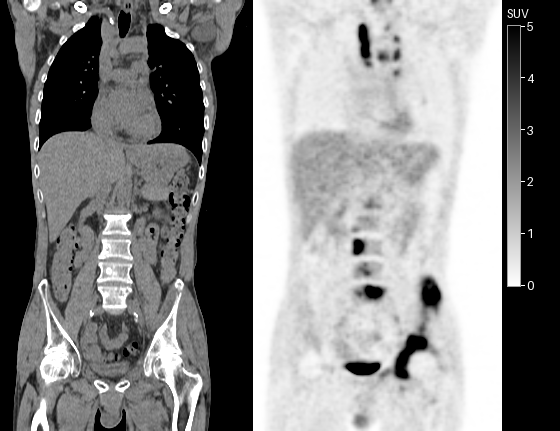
PET/CT with FDG, coronal view; left: CT; right: PET, darker meaning more uptake.
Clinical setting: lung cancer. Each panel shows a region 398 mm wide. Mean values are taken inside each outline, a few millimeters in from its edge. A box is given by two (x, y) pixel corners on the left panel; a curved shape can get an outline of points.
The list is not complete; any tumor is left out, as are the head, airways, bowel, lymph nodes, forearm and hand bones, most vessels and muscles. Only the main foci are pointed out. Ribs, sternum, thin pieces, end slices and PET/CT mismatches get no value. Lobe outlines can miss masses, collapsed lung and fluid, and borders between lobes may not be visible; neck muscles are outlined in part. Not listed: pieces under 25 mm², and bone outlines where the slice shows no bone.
The plane lies in the middle of the trunk.
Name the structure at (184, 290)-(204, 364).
Left gluteus medius, mean SUV 0.7.
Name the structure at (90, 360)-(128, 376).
Bladder, peak above the display maximum of SUV 5.
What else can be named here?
Right atrium: (92, 97)-(113, 128); mean SUV 0.9
Right gluteus minimus: (31, 307)-(47, 357); mean SUV 0.8
Left ribs: (165, 28)-(178, 36) and (186, 43)-(193, 50) and (197, 64)-(202, 72) and (200, 81)-(204, 89) and (203, 97)-(207, 106) and (203, 116)-(208, 128) and (203, 139)-(206, 151) and (198, 165)-(202, 177) and (193, 191)-(197, 203)
Left iliac vein: (127, 300)-(143, 325); mean SUV 1.0
Right iliopsoas muscle: outline (95, 240) (98, 242) (98, 252) (95, 260) (94, 295) (75, 333) (73, 336) (69, 336) (55, 316) (49, 304) (49, 298) (59, 312) (64, 315) (67, 310) (74, 277) (86, 258) (88, 249) and (46, 388)-(54, 404); mean SUV 0.7
Right femur: (40, 352)-(69, 385) and (31, 399)-(48, 430); mean SUV 0.4
Left iliac bone and acetabulum: outline (176, 279) (180, 279) (183, 285) (177, 312) (175, 313) (175, 342) (180, 353) (178, 355) (164, 355) (152, 361) (150, 372) (146, 376) (144, 370) (146, 352) (150, 348) (154, 335) (164, 323) (176, 301); mean SUV 2.5 away from the foci
Stomach with its contents: (135, 144)-(188, 186); mean SUV 1.8
Aorta: (117, 167)-(131, 203) and (120, 39)-(146, 53); mean SUV 1.1
Right iliac vein: (84, 294)-(96, 321)
Liver: (39, 131)-(125, 241) and (133, 144)-(159, 153); mean SUV 1.7
Left kidney: (153, 206)-(159, 218)
Right humerus: (24, 0)-(39, 10); mean SUV 0.5
Left clavicle: (159, 2)-(170, 12); mean SUV 0.4
Lower lobe of the left lung: (148, 114)-(202, 162); mean SUV 0.4
Left femur: (153, 354)-(201, 430); mean SUV 0.6
Left pubis: (115, 380)-(129, 391); mean SUV 1.3
Vertebrae (parts of four levels): (103, 214)-(130, 233) and (99, 240)-(131, 258) and (97, 262)-(131, 282) and (98, 287)-(131, 306); mean SUV 1.8 away from the foci
Middle lobe of the right lung: (41, 79)-(97, 119); mean SUV 0.5
Left atrium: (109, 86)-(142, 128); mean SUV 1.0
Right pubis: (94, 380)-(107, 393); mean SUV 0.8
Right ribs: (73, 22)-(83, 31) and (60, 36)-(66, 44) and (48, 56)-(53, 65) and (41, 75)-(45, 81) and (38, 92)-(42, 100) and (35, 109)-(40, 123) and (34, 137)-(38, 151) and (34, 163)-(38, 177) and (37, 189)-(42, 200)
Heart muscle: (129, 109)-(157, 136); mean SUV 1.8
Right gluteus medius: (17, 294)-(39, 368); mean SUV 0.7
Upper lobe of the left lung: (146, 24)-(202, 119); mean SUV 0.5
Left ventricle: (134, 116)-(145, 128)
Right clavicle: (74, 2)-(85, 12); mean SUV 0.5
Upper lobe of the right lung: (48, 17)-(101, 81); mean SUV 0.5
Left iliopsoas muscle: (131, 238)-(167, 327); mean SUV 0.7
Left gluteus minimus: (175, 311)-(195, 366); mean SUV 0.8
Lower lobe of the right lung: (39, 112)-(89, 149); mean SUV 0.4
Right iliac bone and acetabulum: outline (41, 279) (45, 279) (47, 303) (56, 321) (77, 349) (81, 367) (77, 376) (71, 376) (69, 364) (61, 355) (46, 355) (45, 353) (47, 324) (45, 307) (38, 289); mean SUV 0.9
Left humerus: (215, 0)-(219, 1)
Pulmonary artery: (110, 62)-(146, 81); mean SUV 1.1
IVC: (95, 178)-(110, 211) and (93, 124)-(113, 143); mean SUV 1.1
Left adrenal: (133, 182)-(139, 194)
Pancreas: (142, 184)-(169, 198); mean SUV 0.9
There is a focus of increased uptake in the spine (peak above the display maximum of SUV 5), at (111, 285)-(129, 299). Increased uptake at the edge of the left pelvic bone covers (142, 335)-(173, 378) (peak above the display maximum of SUV 5). An area of increased uptake lies in the chest, right of the midline, covering (105, 22)-(117, 66); peak above the display maximum of SUV 5. A focus of increased uptake lies at the edge of the left iliac bone, at (168, 279)-(186, 306); peak above the display maximum of SUV 5. A focus of increased uptake lies at the edge of the spine, at (100, 240)-(110, 254); peak above the display maximum of SUV 5. A focus of increased uptake lies in the chest, left of the midline, next to the upper lobe of the left lung and the aorta, at (140, 52)-(146, 59); SUV up to 4.2 here.